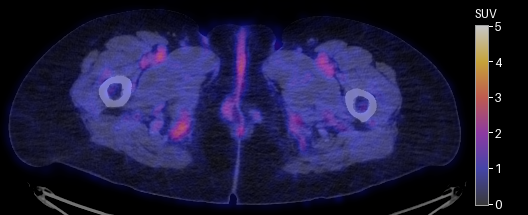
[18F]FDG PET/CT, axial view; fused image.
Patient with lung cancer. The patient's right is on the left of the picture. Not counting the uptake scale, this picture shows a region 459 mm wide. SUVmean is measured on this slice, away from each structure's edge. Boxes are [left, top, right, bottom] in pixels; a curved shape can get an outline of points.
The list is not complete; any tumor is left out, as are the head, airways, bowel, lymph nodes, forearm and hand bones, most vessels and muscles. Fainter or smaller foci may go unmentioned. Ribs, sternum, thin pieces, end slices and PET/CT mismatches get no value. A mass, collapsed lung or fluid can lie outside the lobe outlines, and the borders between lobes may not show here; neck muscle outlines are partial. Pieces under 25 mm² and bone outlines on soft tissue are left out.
Upper thighs.
On this slice:
Left gluteus maximus: [289, 128, 392, 172]; mean SUV 0.7
Right gluteus maximus: [89, 117, 187, 166]; mean SUV 0.7
Left femur: [345, 88, 376, 121]; mean SUV 0.8
Right femur: [98, 75, 131, 106]; mean SUV 0.8